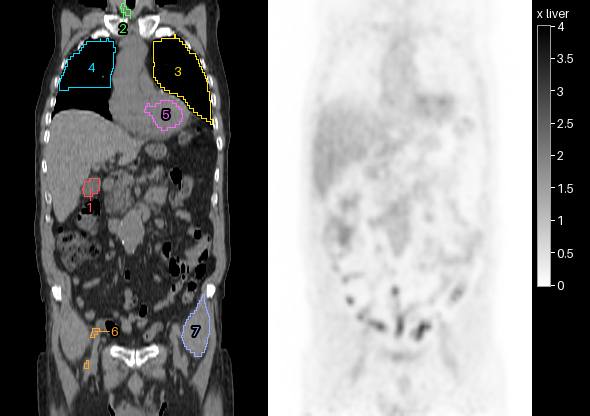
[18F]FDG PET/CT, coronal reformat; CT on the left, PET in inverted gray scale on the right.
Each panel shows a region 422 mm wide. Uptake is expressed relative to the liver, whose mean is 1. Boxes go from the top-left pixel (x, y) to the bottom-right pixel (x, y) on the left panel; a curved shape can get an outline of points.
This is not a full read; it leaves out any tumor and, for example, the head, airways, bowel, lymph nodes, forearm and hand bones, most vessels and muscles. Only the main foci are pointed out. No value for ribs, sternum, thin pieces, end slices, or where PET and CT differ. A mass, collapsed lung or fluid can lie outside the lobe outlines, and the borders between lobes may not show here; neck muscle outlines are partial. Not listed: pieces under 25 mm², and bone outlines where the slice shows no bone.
The plane lies in the middle of the trunk.
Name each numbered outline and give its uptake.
1: gallbladder, mean uptake 0.4 times the liver's
2: right thyroid lobe
3: left upper lobe, mean uptake 0.2 times the liver's
4: right upper lobe, mean uptake 0.2 times the liver's
5: left ventricle, mean uptake 0.8 times the liver's
6: right iliac or femoral artery
7: left iliopsoas, mean uptake 0.3 times the liver's
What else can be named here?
Liver: (46, 109) to (143, 221); mean uptake on this slice 0.9 times the whole liver's mean
Right middle lobe: (54, 88) to (111, 118); mean uptake 0.5 times the liver's
Pancreas: (107, 178) to (132, 212) and (147, 166) to (163, 180); mean uptake 0.6 times the liver's
Stomach: (144, 144) to (166, 159); mean uptake 0.5 times the liver's
Left thyroid lobe: (131, 6) to (141, 18)
Myocardium: outline (154, 94) (174, 94) (175, 97) (179, 97) (185, 103) (189, 118) (182, 130) (177, 130) (176, 133) (166, 133) (165, 137) (155, 137) (155, 134) (151, 133) (144, 121) (144, 113) (148, 113) (151, 116) (154, 124) (161, 131) (175, 128) (183, 118) (182, 109) (172, 99) (160, 99) (154, 105) (150, 105) (150, 97) (153, 97); mean uptake 0.7 times the liver's
Right atrium: (108, 94) to (136, 130); mean uptake 0.7 times the liver's
Right ventricle: (133, 116) to (152, 137); mean uptake 0.7 times the liver's
Aorta: (113, 41) to (146, 108) and (120, 210) to (143, 252); mean uptake 0.8 times the liver's
Left external iliac or femoral artery: (172, 322) to (179, 337)
Left femoral artery: (183, 353) to (187, 365)
Left external iliac or femoral vein: (169, 332) to (180, 362)
Right external iliac or femoral vein: (90, 332) to (99, 365)
Portal and splenic vein: (122, 172) to (146, 184) and (109, 160) to (113, 162)
Pulmonary artery: (137, 72) to (153, 93); mean uptake 0.7 times the liver's
Right iliopsoas: (60, 303) to (90, 359); mean uptake 0.4 times the liver's
Left pubic bone: (136, 347) to (157, 365); mean uptake 0.8 times the liver's
Left ilium: (207, 285) to (214, 296)
Right pubic bone: (111, 347) to (134, 365); mean uptake 1.1 times the liver's
Right ilium: (52, 285) to (60, 299)
Left clavicle: (139, 16) to (158, 37); mean uptake 0.5 times the liver's
Right clavicle: (104, 16) to (126, 33); mean uptake 0.5 times the liver's
Right ribs: (93, 31) to (99, 37) and (78, 41) to (83, 49) and (62, 59) to (66, 68) and (55, 78) to (58, 87) and (51, 100) to (55, 105) and (46, 116) to (50, 124) and (45, 131) to (48, 143) and (43, 160) to (45, 171) and (45, 194) to (50, 202)
Left ribs: (163, 28) to (172, 37) and (186, 41) to (190, 49) and (200, 59) to (204, 68) and (208, 75) to (212, 87) and (211, 94) to (215, 105) and (212, 119) to (217, 127) and (217, 138) to (221, 149) and (215, 169) to (218, 180) and (214, 194) to (217, 202)
Further areas of uptake in the abdomen or pelvis: (149, 325) to (160, 337), (130, 319) to (134, 331) and (109, 325) to (114, 327); highest among them: peak uptake 2.9 times the liver's mean.